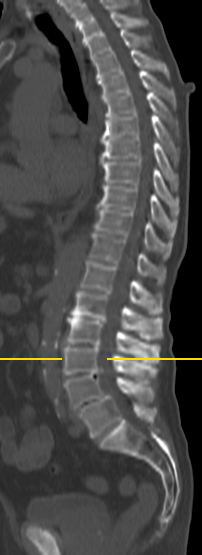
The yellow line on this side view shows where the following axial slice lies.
Level: L4.
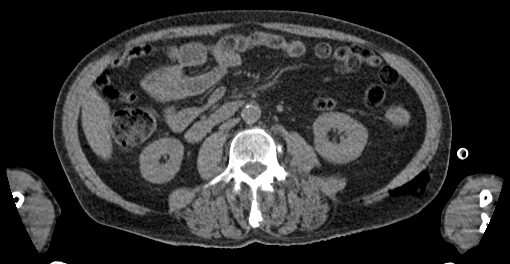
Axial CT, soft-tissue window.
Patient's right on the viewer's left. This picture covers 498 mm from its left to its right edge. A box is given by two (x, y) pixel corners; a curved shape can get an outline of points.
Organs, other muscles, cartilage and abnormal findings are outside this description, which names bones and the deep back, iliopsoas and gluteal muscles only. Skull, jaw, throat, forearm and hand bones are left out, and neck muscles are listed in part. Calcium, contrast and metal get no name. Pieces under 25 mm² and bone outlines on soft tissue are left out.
[{"structure": "part of L3", "location": "(249, 202)-(260, 226) and (263, 182)-(271, 189)"}, {"structure": "L4 vertebra", "location": "(212, 130)-(285, 198)"}, {"structure": "left deep back muscles", "location": "(263, 183)-(323, 232)"}, {"structure": "right deep back muscles", "location": "(186, 188)-(247, 236)"}, {"structure": "left psoas", "location": "(283, 133)-(316, 170)"}, {"structure": "right psoas", "location": "(198, 133)-(225, 175)"}]